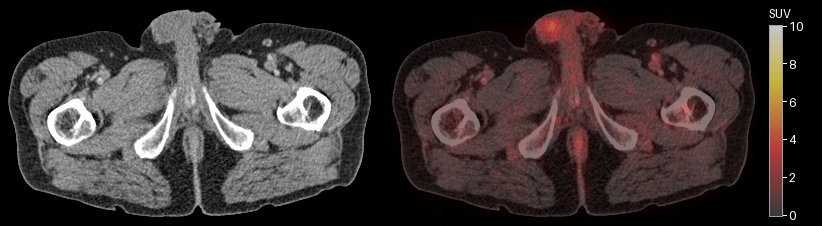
[18F]FDG PET/CT, transverse slice; left: CT; right: fused PET/CT.
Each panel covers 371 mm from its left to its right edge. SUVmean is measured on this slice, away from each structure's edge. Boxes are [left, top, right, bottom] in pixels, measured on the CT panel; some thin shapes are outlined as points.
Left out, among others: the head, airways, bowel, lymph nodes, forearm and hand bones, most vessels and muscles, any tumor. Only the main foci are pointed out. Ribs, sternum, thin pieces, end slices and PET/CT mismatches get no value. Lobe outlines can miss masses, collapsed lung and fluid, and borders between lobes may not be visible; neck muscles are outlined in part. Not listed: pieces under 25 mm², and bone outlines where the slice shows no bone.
Pelvis.
Left gluteus maximus, [225, 139, 337, 201], SUVmean about 0.5. Right gluteus maximus, [45, 151, 167, 204], SUVmean about 0.5. Left inferior pubic (ischiopubic) ramus and ischium outline 204,88 225,119 252,132 249,147 237,150 225,141 211,116: SUVmean about 0.8. The right inferior pubic (ischiopubic) ramus and ischium are at outline 174,89 172,116 163,147 152,158 142,158 134,143 161,121, SUVmean about 1.1. The left femur is at [278, 87, 330, 130], SUVmean about 1.0. Right femur [47, 99, 94, 146]: SUVmean about 0.9.